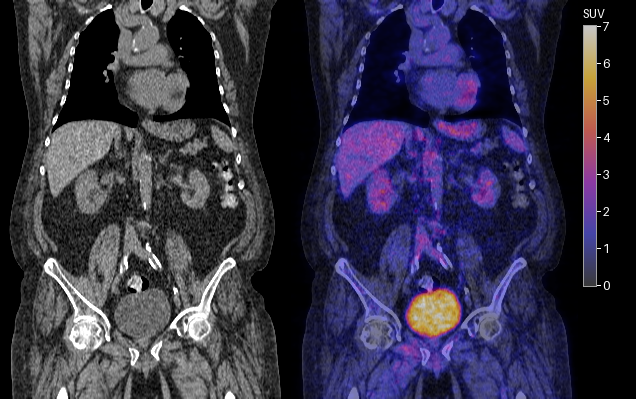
FDG PET/CT, coronal slice; left: CT; right: fused PET/CT.
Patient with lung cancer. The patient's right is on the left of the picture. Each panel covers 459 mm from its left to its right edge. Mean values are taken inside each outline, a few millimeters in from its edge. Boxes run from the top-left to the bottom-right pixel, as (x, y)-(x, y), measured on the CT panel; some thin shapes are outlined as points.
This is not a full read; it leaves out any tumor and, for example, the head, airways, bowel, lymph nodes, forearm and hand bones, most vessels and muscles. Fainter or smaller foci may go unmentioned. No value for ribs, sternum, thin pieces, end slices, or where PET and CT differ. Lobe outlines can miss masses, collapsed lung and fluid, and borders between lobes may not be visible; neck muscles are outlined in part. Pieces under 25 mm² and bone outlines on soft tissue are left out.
The plane lies in the middle of the trunk.
| Structure | Location | Uptake |
|---|---|---|
| left adrenal gland | (157, 148)-(170, 162) | - |
| urinary bladder | (115, 290)-(169, 336) | peak above SUV 7, the top of the scale |
| left kidney | (181, 169)-(209, 209) | SUVmean 2.0 |
| right kidney | (75, 169)-(106, 213) | SUVmean 2.4 |
| liver | (46, 122)-(118, 196) and (124, 127)-(131, 139) | SUVmean 2.3 |
| left lower lobe | outline (211, 96) (218, 97) (229, 125) (215, 117) (180, 117) (179, 119) (169, 119) (168, 121) (155, 121) (154, 119) (161, 116) (170, 116) (180, 111) (183, 107) (185, 109) (187, 107) (195, 107) (199, 103) (210, 99) | SUVmean 0.2 |
| right lower lobe | (53, 84)-(137, 128) | SUVmean 0.3 |
| right middle lobe | (70, 66)-(114, 93) | SUVmean 0.6 |
| left upper lobe | (167, 9)-(218, 108) | SUVmean 0.5 |
| right upper lobe | (73, 9)-(118, 68) | SUVmean 0.4 |
| pancreas | (189, 144)-(199, 153) | - |
| spleen | (210, 126)-(232, 151) | SUVmean 1.9 |
| stomach | (148, 120)-(194, 139) | SUVmean 2.4 |
| left thyroid lobe | (150, 0)-(164, 16) | SUVmean 1.2 |
| right thyroid lobe | (129, 0)-(139, 12) | SUVmean 1.5 |
| myocardium | (163, 73)-(188, 111) | SUVmean 2.1 |
| left atrium | (128, 69)-(167, 108) | SUVmean 1.5 |
| left ventricle | (165, 81)-(176, 102) | - |
| aorta | (138, 154)-(151, 205) and (133, 26)-(158, 50) | SUVmean 1.6 |
| left iliac artery | (146, 244)-(161, 269) and (173, 287)-(178, 293) | SUVmean 1.9 |
| right iliac artery | (119, 259)-(126, 274) | - |
| left common iliac vein | (133, 240)-(147, 261) | SUVmean 1.8 |
| left iliac vein | (173, 294)-(180, 306) | - |
| right common iliac vein | (122, 238)-(133, 256) | - |
| right iliac vein | (112, 273)-(120, 291) | - |
| inferior vena cava | (126, 227)-(135, 237) and (114, 131)-(119, 147) | - |
| portal and splenic vein | (182, 144)-(189, 153) | - |
| pulmonary artery | (124, 45)-(166, 65) | SUVmean 1.6 |
| left gluteus medius | (232, 275)-(242, 304) | - |
| right gluteus medius | (35, 287)-(51, 323) | SUVmean 0.7 |
| left gluteus minimus | (216, 275)-(232, 310) | SUVmean 0.6 |
| right gluteus minimus | (49, 279)-(68, 323) | SUVmean 0.8 |
| left iliopsoas | (168, 232)-(219, 306) and (209, 324)-(220, 359) | SUVmean 0.7 |
| right iliopsoas | (63, 225)-(118, 306) and (70, 354)-(80, 368) | SUVmean 0.8 |
| left ilium and acetabulum | outline (228, 257) (231, 257) (234, 263) (232, 267) (220, 275) (210, 298) (209, 312) (205, 316) (197, 316) (181, 336) (172, 331) (171, 322) (174, 318) (186, 307) (196, 305) (200, 301) (204, 288) (216, 276) (221, 262) | SUVmean 1.1 |
| left pubic bone | (151, 341)-(161, 361) | - |
| right ilium and acetabulum | outline (49, 257) (55, 260) (68, 282) (107, 318) (109, 331) (111, 332) (109, 340) (107, 340) (103, 331) (99, 331) (90, 323) (76, 323) (73, 321) (75, 309) (65, 290) (53, 276) (44, 271) (44, 262) | SUVmean 1.1 |
| right pubic bone | (129, 348)-(137, 366) | - |
| left femur | (188, 315)-(209, 340) and (225, 392)-(234, 398) | SUVmean 0.4 |
| right femur | (69, 318)-(101, 349) and (57, 386)-(67, 398) | SUVmean 0.5 |
| right ribs | (100, 4)-(111, 10) and (85, 17)-(92, 23) and (74, 32)-(78, 38) and (70, 47)-(74, 55) and (68, 64)-(71, 72) and (65, 81)-(69, 89) and (61, 96)-(65, 106) and (52, 114)-(57, 123) and (44, 137)-(48, 145) and (40, 165)-(43, 173) | - |
| left ribs | (180, 6)-(190, 12) and (197, 17)-(203, 23) and (210, 32)-(215, 40) and (214, 51)-(217, 57) and (216, 67)-(218, 76) and (219, 86)-(222, 95) and (223, 103)-(228, 113) and (232, 127)-(235, 136) and (236, 154)-(239, 162) and (238, 180)-(243, 188) | - |